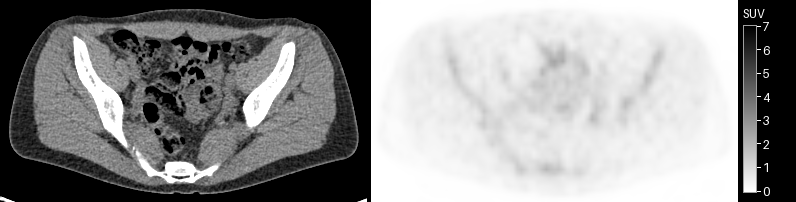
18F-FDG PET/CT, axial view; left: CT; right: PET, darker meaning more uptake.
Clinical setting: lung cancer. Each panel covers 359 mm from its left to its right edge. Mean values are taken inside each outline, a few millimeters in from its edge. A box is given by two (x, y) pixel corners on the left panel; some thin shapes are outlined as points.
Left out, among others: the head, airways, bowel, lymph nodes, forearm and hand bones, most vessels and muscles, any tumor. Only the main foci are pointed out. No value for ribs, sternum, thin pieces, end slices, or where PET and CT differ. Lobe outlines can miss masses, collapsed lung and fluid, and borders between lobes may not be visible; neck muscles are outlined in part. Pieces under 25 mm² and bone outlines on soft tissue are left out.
The slice passes through the pelvis.
Left external iliac artery: (229, 62)-(235, 70). Right external iliac artery at (127, 57)-(134, 66). Left external iliac vein at (224, 73)-(235, 89). Right external iliac vein at (130, 65)-(139, 81). Left gluteus maximus outline (326, 111) (329, 111) (328, 129) (316, 146) (284, 153) (232, 178) (223, 178) (218, 173) (233, 157) (266, 134) (294, 127): SUVmean about 0.4. Right gluteus maximus, outline (39, 110) (74, 123) (131, 157) (145, 176) (142, 179) (130, 178) (94, 159) (53, 146) (39, 127), SUVmean about 0.4. Left gluteus medius (272, 45)-(331, 124): SUVmean about 0.5. The right gluteus medius is at (35, 43)-(98, 127), SUVmean about 0.5. The left gluteus minimus is at outline (301, 45) (311, 47) (305, 73) (296, 89) (278, 104) (278, 94) (292, 73) (295, 54), SUVmean about 0.6. Right gluteus minimus, outline (61, 39) (69, 42) (72, 64) (91, 94) (92, 107) (73, 90) (64, 73) (59, 56), SUVmean about 0.6. The left iliopsoas is at (233, 31)-(291, 89), SUVmean about 0.6. The right iliopsoas is at (78, 30)-(128, 89), SUVmean about 0.6. Left ilium outline (288, 43) (295, 44) (292, 71) (273, 98) (263, 120) (250, 126) (245, 117) (245, 101) (276, 68) (283, 47): SUVmean about 1.2. Right ilium, outline (75, 36) (86, 46) (90, 65) (98, 77) (120, 98) (121, 132) (126, 144) (105, 128) (95, 99) (79, 78) (73, 46), SUVmean about 1.1. The sacrum is at (139, 159)-(216, 183), SUVmean about 1.3.